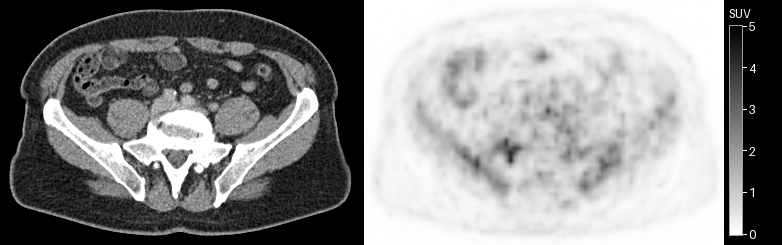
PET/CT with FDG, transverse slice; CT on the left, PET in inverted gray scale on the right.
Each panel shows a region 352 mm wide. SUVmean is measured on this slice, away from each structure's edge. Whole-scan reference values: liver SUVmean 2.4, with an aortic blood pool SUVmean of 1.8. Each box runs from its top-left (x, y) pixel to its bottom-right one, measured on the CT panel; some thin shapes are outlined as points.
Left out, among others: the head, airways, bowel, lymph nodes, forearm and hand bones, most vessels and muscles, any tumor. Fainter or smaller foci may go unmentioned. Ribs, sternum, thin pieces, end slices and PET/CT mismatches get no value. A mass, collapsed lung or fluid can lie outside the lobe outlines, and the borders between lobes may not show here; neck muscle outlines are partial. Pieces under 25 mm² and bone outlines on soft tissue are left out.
The slice passes through the pelvis.
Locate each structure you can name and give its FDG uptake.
Left common iliac artery at (182, 95) to (199, 105). Right common iliac artery: (163, 89) to (176, 100). Left iliac vein at (168, 101) to (207, 114). Right common iliac vein: (151, 98) to (167, 114). Left deep back muscles, (183, 176) to (211, 209), SUVmean 0.9. Right deep back muscles (148, 172) to (171, 208): SUVmean 0.9. Left gluteus maximus: (240, 181) to (270, 194). The right gluteus maximus is at (85, 180) to (121, 197), SUVmean 0.6. Left gluteus medius outline (311, 118) (316, 118) (318, 123) (315, 137) (299, 159) (261, 177) (249, 175) (268, 153): SUVmean 0.9. Right gluteus medius outline (48, 127) (61, 132) (101, 164) (108, 172) (107, 177) (66, 160) (46, 137): SUVmean 0.8. The left iliopsoas is at (214, 96) to (295, 142), SUVmean 0.9. The right iliopsoas is at (65, 100) to (147, 142), SUVmean 0.8. The left ilium is at outline (303, 87) (312, 89) (318, 101) (313, 114) (260, 155) (242, 176) (241, 182) (218, 206) (214, 205) (216, 180) (231, 163) (236, 147) (264, 140) (281, 127) (293, 112) (297, 93), SUVmean 1.8. The right ilium is at outline (49, 98) (59, 101) (65, 117) (88, 138) (97, 143) (118, 144) (122, 159) (144, 178) (144, 199) (134, 199) (98, 160) (61, 129) (46, 122) (43, 107), SUVmean 1.9. Sacrum, outline (151, 126) (161, 129) (166, 135) (182, 136) (186, 140) (194, 136) (211, 136) (216, 143) (228, 144) (230, 149) (221, 159) (209, 162) (207, 166) (192, 162) (181, 185) (172, 188) (159, 160) (151, 160) (146, 165) (123, 148) (123, 144) (129, 141) (144, 138), SUVmean 2.0. Vertebra at (163, 110) to (210, 132) and (196, 166) to (201, 171).